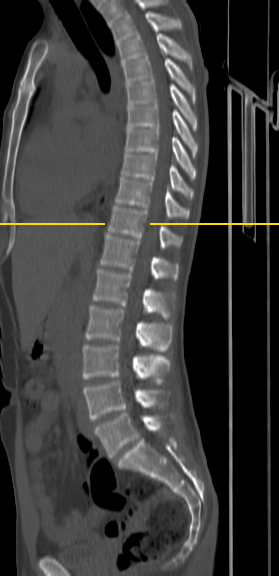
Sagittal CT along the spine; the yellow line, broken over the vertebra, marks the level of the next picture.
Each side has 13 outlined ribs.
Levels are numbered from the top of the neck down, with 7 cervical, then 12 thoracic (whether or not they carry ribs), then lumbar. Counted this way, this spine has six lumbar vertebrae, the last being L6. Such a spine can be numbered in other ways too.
The line crosses the T12 vertebral body.
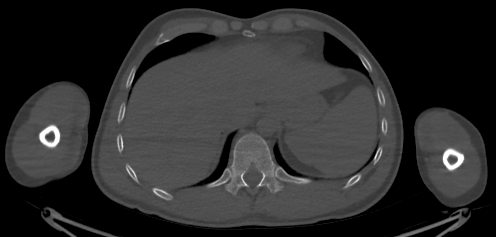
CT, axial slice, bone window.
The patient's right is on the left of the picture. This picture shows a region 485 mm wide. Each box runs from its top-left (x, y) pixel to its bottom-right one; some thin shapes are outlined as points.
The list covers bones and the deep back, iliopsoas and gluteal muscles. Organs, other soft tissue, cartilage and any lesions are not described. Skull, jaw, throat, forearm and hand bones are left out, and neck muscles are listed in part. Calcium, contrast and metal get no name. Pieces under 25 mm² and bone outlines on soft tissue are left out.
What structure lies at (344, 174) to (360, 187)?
Left 11th rib.
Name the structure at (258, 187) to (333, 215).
Left deep back muscles.
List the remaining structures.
Left 12th rib: (289, 177) to (309, 183)
Right 10th rib: (126, 166) to (138, 183)
Right deep back muscles: (182, 190) to (248, 215)
T12 vertebra: (226, 134) to (282, 194)
Left 7th rib: (360, 56) to (371, 72)
Right 7th rib: (126, 69) to (134, 88)
Right 12th rib: (207, 169) to (231, 187)
Left humerus: (442, 147) to (463, 170)
Right humerus: (39, 124) to (60, 148)
Right 9th rib: (117, 135) to (122, 153)
Left 8th rib: (377, 89) to (384, 106)
Right 11th rib: (153, 188) to (172, 199)
Left 9th rib: (381, 119) to (386, 134)
Right 8th rib: (118, 104) to (124, 123)
Left 10th rib: (373, 148) to (381, 164)